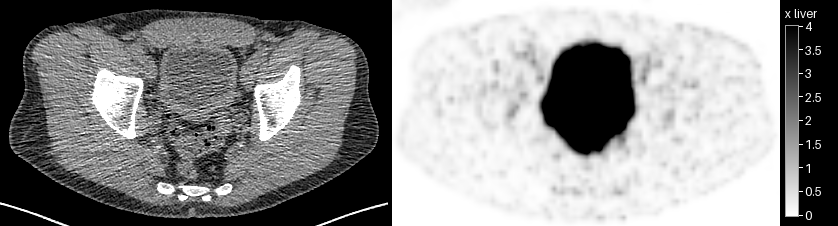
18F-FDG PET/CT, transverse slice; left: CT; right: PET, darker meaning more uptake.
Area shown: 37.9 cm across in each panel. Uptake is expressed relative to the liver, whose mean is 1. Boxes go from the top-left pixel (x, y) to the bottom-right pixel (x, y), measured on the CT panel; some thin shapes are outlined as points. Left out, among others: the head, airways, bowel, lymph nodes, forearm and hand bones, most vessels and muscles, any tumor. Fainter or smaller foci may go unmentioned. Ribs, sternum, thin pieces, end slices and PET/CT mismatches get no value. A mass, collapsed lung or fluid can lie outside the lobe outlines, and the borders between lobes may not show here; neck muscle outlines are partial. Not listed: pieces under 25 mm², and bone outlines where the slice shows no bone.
Pelvis.
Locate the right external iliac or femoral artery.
At (129, 44) to (144, 60).
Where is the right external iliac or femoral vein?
At (140, 56) to (156, 80).
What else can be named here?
Right gluteus minimus: outline (77, 72) (80, 72) (87, 84) (91, 102) (102, 116) (105, 126) (94, 122) (77, 99) (74, 91); mean uptake 0.4 times the liver's
Left gluteus maximus: outline (337, 124) (341, 130) (339, 143) (327, 162) (253, 199) (237, 199) (235, 189) (255, 167) (275, 155) (307, 146); mean uptake 0.2 times the liver's
Left ilium and acetabulum: (255, 66) to (299, 140); mean uptake 0.5 times the liver's
Left external iliac or femoral vein: (241, 58) to (257, 85); mean uptake 1.1 times the liver's
Urinary bladder: (159, 44) to (236, 107); peak above 4 times the liver's mean, the top of the scale
Left gluteus medius: (285, 53) to (351, 146); mean uptake 0.3 times the liver's
Left iliopsoas: (258, 38) to (304, 80); mean uptake 0.4 times the liver's
Sacrum: (157, 183) to (210, 200) and (214, 184) to (231, 194)
Left gluteus minimus: outline (308, 64) (311, 64) (311, 77) (314, 81) (314, 102) (301, 125) (289, 131) (305, 92); mean uptake 0.6 times the liver's
Left external iliac artery: (252, 49) to (267, 63)
Right ilium and acetabulum: (92, 67) to (142, 139); mean uptake 0.6 times the liver's
Right gluteus maximus: (51, 124) to (157, 200); mean uptake 0.1 times the liver's
Right iliopsoas: (91, 35) to (137, 75); mean uptake 0.4 times the liver's
Right gluteus medius: (38, 56) to (88, 135); mean uptake 0.2 times the liver's
On PET there is increased uptake at (147, 41) to (243, 155), in or next to the urinary bladder (peak above 4 times the liver's mean, the top of the scale). The bladder's area of uptake on PET is larger than its outline on the CT.